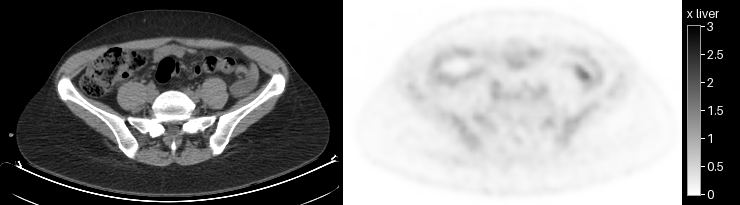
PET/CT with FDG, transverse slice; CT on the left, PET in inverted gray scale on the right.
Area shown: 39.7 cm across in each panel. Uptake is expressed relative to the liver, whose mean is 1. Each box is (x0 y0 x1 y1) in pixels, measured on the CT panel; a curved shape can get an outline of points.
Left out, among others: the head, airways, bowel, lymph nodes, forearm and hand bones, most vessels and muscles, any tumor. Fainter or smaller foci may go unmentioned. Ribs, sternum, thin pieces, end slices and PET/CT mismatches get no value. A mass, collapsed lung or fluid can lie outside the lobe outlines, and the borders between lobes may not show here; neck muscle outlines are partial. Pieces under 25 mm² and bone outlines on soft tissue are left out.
Level of the iliac crests.
The right iliac artery is at (147 82 154 90). Left iliac vein: (184 89 199 102). The right iliac vein is at (147 90 156 100). Left deep back muscles (178 139 208 163): mean uptake 0.3 times the liver's. Right deep back muscles, (138 138 169 164), mean uptake 0.3 times the liver's. Left gluteus medius, outline 272,97 276,98 276,104 269,113 241,134 233,134 236,126 248,114, mean uptake 0.2 times the liver's. Right gluteus medius, outline 67,102 78,105 101,120 110,129 114,139 110,140 72,113, mean uptake 0.3 times the liver's. Left psoas, (200 79 226 107), mean uptake 0.3 times the liver's. The left iliacus is at (228 92 257 111). Right psoas, (117 82 146 110), mean uptake 0.3 times the liver's. Right iliacus: (88 99 114 113). Left ilium, outline 276,74 283,78 281,92 246,114 234,126 222,150 214,153 210,138 217,130 220,117 256,99, mean uptake 0.7 times the liver's. The right ilium is at outline 63,78 67,78 88,103 122,120 137,144 132,157 120,148 116,136 104,121 81,105 62,98 58,86, mean uptake 0.7 times the liver's. Sacrum: (128 113 188 133) and (184 116 215 131). Vertebra at (153 91 194 108).